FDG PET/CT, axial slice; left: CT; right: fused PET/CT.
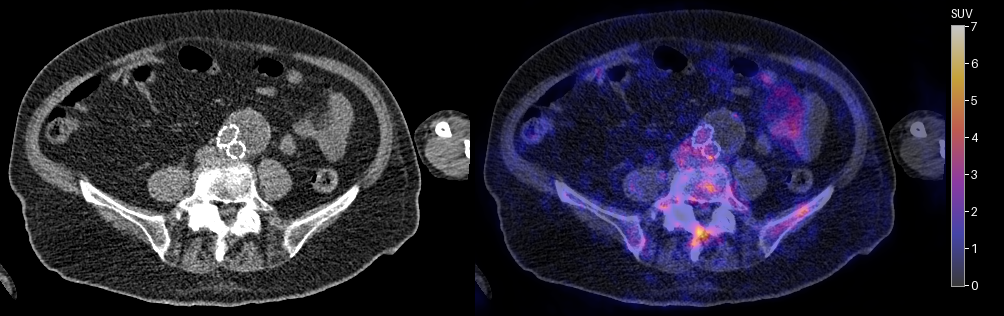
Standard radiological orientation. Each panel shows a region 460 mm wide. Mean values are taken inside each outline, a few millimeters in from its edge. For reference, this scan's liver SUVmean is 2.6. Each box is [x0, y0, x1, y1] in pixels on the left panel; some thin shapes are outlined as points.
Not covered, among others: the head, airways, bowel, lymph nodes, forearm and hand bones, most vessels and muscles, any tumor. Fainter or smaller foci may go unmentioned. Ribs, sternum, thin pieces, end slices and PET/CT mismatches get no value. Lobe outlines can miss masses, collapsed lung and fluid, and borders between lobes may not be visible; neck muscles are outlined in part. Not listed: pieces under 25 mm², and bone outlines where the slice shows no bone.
Lower abdomen, at the iliac crests.
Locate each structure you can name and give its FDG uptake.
Outlined structures:
Aorta: [228, 117, 266, 156]; mean SUV 1.9, below the liver
Right common iliac vein: [199, 154, 206, 159]
Left paraspinal muscles: [228, 240, 276, 271]; mean SUV 0.9
Right paraspinal muscles: [174, 231, 213, 271]; mean SUV 0.9
Right gluteus medius: outline 96,206 112,210 136,224 144,234 144,240 140,242 100,219 93,211; mean SUV 0.6
Left psoas muscle: [259, 160, 289, 197]; mean SUV 0.8
Right psoas muscle: [148, 166, 189, 200]; mean SUV 1.1
Left iliac bone: outline 354,184 358,191 349,205 317,225 290,257 283,246 287,227 293,221 303,220 329,206; mean SUV 2.1
Right iliac bone: outline 80,180 92,184 126,209 148,217 162,217 170,240 166,253 162,255 164,260 135,222 115,209 86,200 80,191; mean SUV 1.5
Sacrum: [176, 210, 181, 219]
Vertebra: [179, 164, 272, 237]; mean SUV 2.2 away from the focus
Focal uptake at the edge of the spine, at [218, 227, 233, 244]: SUV up to 5.7 here. Uptake next to a vertebra can come from degenerative change or muscle, though infection, inflammation or a tumor can look alike.